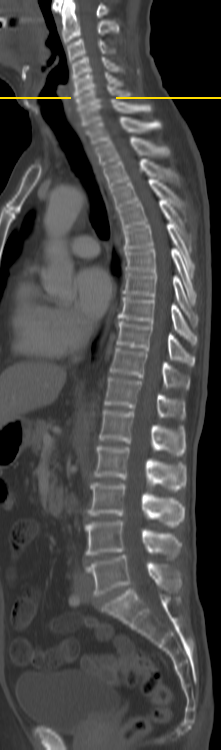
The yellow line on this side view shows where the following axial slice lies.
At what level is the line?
Level: C6.
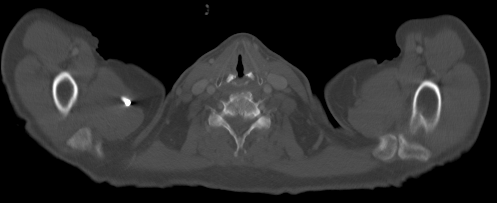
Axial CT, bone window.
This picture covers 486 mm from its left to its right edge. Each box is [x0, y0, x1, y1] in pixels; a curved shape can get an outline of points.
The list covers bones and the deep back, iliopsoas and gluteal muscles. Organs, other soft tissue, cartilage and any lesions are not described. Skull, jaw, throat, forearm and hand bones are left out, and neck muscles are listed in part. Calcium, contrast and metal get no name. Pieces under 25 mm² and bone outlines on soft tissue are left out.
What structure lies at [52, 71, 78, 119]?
Right humerus.
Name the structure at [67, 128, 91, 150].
Right scapula.
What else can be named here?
Part of C7: [255, 114, 270, 124] and [209, 111, 223, 121]
Right deep back muscles (part): [201, 134, 230, 158]
Right clavicle: [95, 143, 102, 155]
Left clavicle: [372, 135, 397, 159]
C6 vertebra: [221, 91, 262, 116] and outline 209,120 217,122 225,120 237,136 245,133 252,123 267,123 270,126 254,127 245,136 242,147 235,155 237,143 234,136 223,126 211,126
Left scapula: [397, 132, 429, 161]
Left deep back muscles (part): [248, 133, 276, 163]
Left humerus: [404, 80, 441, 140]